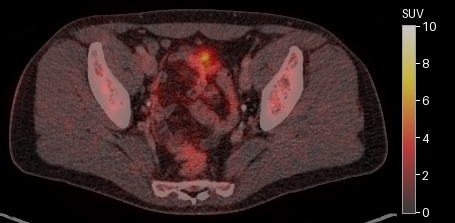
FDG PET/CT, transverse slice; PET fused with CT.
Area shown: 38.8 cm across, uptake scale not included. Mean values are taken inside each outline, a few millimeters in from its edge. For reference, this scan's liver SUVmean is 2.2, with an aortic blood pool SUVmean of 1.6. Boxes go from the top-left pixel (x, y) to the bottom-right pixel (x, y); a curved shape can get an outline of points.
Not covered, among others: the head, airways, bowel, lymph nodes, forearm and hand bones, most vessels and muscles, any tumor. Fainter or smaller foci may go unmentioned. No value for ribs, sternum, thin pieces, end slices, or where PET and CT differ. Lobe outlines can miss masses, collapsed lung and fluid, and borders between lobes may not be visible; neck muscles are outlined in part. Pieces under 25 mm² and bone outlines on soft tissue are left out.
Pelvic level.
On this slice:
- Left external iliac artery: (243, 55) to (251, 66)
- Right external iliac artery: (135, 45) to (145, 54)
- Left external iliac vein: (240, 67) to (251, 91)
- Right external iliac vein: (141, 53) to (156, 75); mean SUV 1.4, below the liver
- Left gluteus maximus: (237, 124) to (359, 195); mean SUV 0.7
- Right gluteus maximus: (40, 118) to (151, 197); mean SUV 0.6
- Left gluteus medius: (281, 53) to (357, 137); mean SUV 0.7
- Right gluteus medius: (37, 50) to (86, 129) and (103, 132) to (111, 138); mean SUV 0.8
- Left gluteus minimus: outline (315, 52) (325, 56) (320, 67) (319, 89) (307, 111) (291, 121) (308, 84) (309, 58); mean SUV 0.8
- Right gluteus minimus: outline (69, 45) (76, 45) (82, 52) (86, 84) (102, 108) (105, 120) (84, 106) (70, 81) (66, 58); mean SUV 0.8
- Left iliopsoas muscle: (249, 32) to (311, 84); mean SUV 0.8
- Right iliopsoas muscle: (84, 30) to (140, 89); mean SUV 0.8
- Left iliac bone: (260, 47) to (302, 129); mean SUV 1.8
- Right iliac bone: (87, 42) to (130, 127); mean SUV 1.6
- Sacrum: (152, 181) to (233, 203); mean SUV 1.1
There is increased uptake at (199, 52) to (210, 71) (SUV up to 5.4 here).